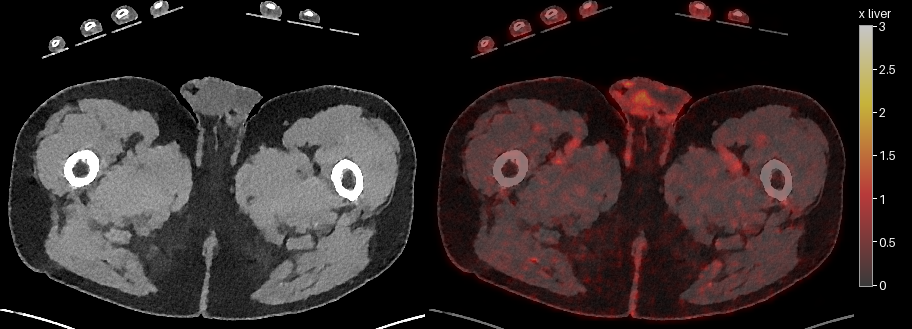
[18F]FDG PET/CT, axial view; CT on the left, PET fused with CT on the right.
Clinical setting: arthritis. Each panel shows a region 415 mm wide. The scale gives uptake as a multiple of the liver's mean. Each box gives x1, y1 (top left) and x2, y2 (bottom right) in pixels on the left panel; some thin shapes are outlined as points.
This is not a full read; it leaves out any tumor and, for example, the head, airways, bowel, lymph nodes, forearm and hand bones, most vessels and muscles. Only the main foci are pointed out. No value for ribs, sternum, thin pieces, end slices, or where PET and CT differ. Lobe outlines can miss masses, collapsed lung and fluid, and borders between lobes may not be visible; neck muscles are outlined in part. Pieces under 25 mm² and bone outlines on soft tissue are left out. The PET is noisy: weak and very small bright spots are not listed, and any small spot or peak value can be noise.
Upper thighs.
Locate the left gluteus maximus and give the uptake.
At x1=264 y1=218 x2=369 y2=300; about 0.2 x liver.
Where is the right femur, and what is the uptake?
At x1=63 y1=149 x2=99 y2=187; about 0.3 x liver.
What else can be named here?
Left femur: x1=332 y1=159 x2=363 y2=201; about 0.2 x liver
Right gluteus maximus: x1=54 y1=206 x2=146 y2=291; about 0.3 x liver